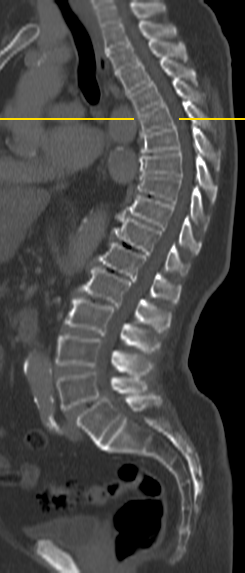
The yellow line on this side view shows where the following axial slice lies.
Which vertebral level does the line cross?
The line runs through the body of T6.
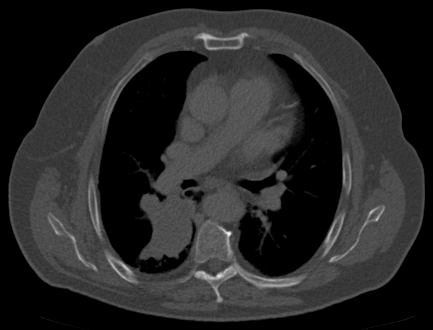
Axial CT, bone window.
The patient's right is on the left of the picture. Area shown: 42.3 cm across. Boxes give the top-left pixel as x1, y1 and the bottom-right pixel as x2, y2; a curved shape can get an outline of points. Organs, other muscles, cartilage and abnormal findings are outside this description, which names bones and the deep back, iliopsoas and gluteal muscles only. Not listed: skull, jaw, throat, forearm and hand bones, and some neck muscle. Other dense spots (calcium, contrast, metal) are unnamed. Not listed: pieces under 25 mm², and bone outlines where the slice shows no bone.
Labeled structures:
- T6 vertebra: x1=195 y1=222 x2=231 y2=263 and outline 230,267 234,268 234,275 217,287 222,301 216,300 218,296 208,281 195,277 196,271 215,276
- Left 4th rib: outline 295,54 322,77 336,99 339,109 336,104 332,103 320,82 301,64
- Left 5th rib: x1=343 y1=153 x2=351 y2=193
- Left 6th rib: outline 343,213 342,224 336,240 332,242 328,252 321,257 327,234 335,219
- Left 7th rib: outline 234,259 245,271 258,277 303,277 289,286 260,288 238,273
- Right 4th rib: outline 146,54 151,59 133,73 123,85 112,105 106,124 103,124 104,114 116,85
- Right 5th rib: x1=89 y1=181 x2=102 y2=238
- Right 6th rib: outline 107,253 129,268 137,283 121,277 110,264
- Right 7th rib: x1=177 y1=271 x2=192 y2=281
- Sternum: x1=203 y1=34 x2=242 y2=50
- Left scapula: outline 380,205 384,206 383,212 376,221 369,222 363,228 356,244 339,259 329,261 331,257 344,253 355,242 370,210
- Right scapula: outline 50,213 75,238 79,253 96,269 87,266 78,258 68,236 59,235 54,231 48,220
- Left deep back muscles: x1=223 y1=281 x2=259 y2=300
- Right deep back muscles: x1=176 y1=281 x2=212 y2=301